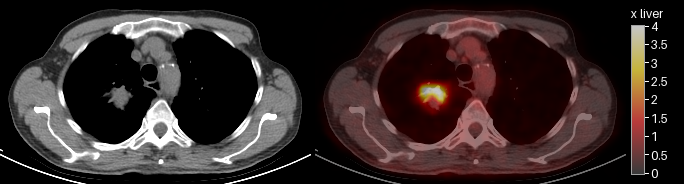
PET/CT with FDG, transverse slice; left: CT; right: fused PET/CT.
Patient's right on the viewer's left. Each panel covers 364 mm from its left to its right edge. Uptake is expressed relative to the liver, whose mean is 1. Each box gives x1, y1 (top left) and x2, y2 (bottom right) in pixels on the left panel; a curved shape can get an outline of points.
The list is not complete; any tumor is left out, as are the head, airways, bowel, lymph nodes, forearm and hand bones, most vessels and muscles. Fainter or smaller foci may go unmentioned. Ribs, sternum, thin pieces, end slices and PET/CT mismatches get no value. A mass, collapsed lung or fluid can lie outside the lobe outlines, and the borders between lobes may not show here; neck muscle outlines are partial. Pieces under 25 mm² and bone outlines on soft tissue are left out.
Chest.
Left lower lobe at x1=182 y1=128 x2=222 y2=144. The left upper lobe is at x1=172 y1=31 x2=256 y2=137, mean uptake 0.2 times the liver's. The right upper lobe is at x1=64 y1=35 x2=154 y2=143, mean uptake 0.3 times the liver's. Aorta: x1=163 y1=68 x2=179 y2=86. Left deep back muscles, x1=164 y1=143 x2=186 y2=160, mean uptake 0.4 times the liver's. Right deep back muscles, x1=131 y1=144 x2=155 y2=160, mean uptake 0.5 times the liver's. The left scapula is at outline 266,113 274,114 275,118 265,119 262,122 259,135 255,141 233,155 229,162 215,159 236,153 250,143 256,137 261,118. Right scapula: outline 44,106 49,109 50,128 67,146 76,152 98,151 97,157 85,154 72,161 67,161 70,152 50,131 47,115 43,112 36,112 34,109. Sternum at x1=130 y1=17 x2=180 y2=36. The vertebrae (parts of two levels) are at x1=147 y1=100 x2=173 y2=122 and outline 150,122 155,122 152,131 159,139 168,130 166,123 170,123 172,131 187,145 182,146 173,140 162,145 146,141 137,148 131,148 148,130, mean uptake 0.7 times the liver's. Right ribs at x1=72 y1=44 x2=85 y2=60 and x1=59 y1=91 x2=64 y2=106 and outline 144,119 146,121 145,130 129,146 116,149 100,149 95,146 94,143 117,144 128,139 138,131 and x1=68 y1=120 x2=81 y2=133. The left ribs are at x1=216 y1=33 x2=232 y2=45 and x1=252 y1=59 x2=260 y2=76 and x1=255 y1=87 x2=262 y2=103 and x1=232 y1=117 x2=249 y2=137 and x1=173 y1=120 x2=192 y2=144.
Focal uptake in the right lung field, in or next to the right upper lobe, at x1=102 y1=83 x2=133 y2=105: peak above 4 times the liver's mean, the top of the scale.